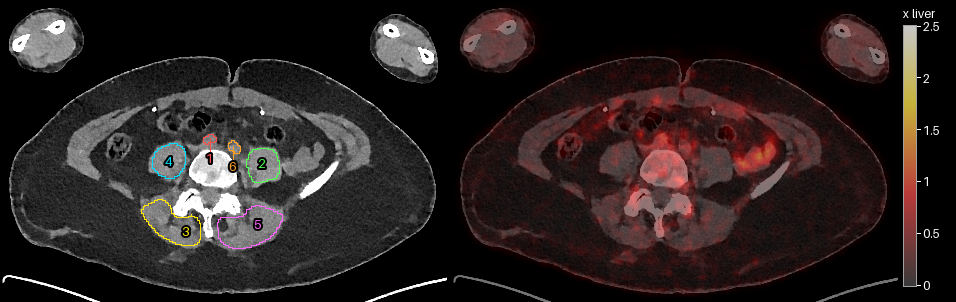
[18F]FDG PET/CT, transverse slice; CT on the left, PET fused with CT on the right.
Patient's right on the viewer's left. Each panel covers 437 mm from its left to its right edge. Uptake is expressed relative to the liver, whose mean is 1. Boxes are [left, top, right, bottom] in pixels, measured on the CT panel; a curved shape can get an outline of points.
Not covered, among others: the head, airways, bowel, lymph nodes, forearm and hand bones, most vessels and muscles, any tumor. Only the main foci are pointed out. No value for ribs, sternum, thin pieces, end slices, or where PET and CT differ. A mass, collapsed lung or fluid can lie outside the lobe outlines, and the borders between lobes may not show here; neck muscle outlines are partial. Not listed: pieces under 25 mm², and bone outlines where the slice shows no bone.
Lower abdomen, at the iliac crests.
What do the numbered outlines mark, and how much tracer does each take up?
1: right common iliac artery
2: left psoas, mean uptake 0.1 times the liver's
3: right deep back muscles, mean uptake 0.2 times the liver's
4: right psoas, mean uptake 0.2 times the liver's
5: left deep back muscles, mean uptake 0.2 times the liver's
6: left common iliac artery
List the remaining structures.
Left common iliac vein: [206, 143, 220, 147]
Right common iliac vein: [191, 145, 204, 151]
Left ilium: outline 338,158 340,161 331,178 303,200 298,200 302,188 320,176 328,165
Vertebrae (parts of two levels): [189, 151, 237, 187] and [221, 194, 240, 212] and outline 190,197 197,197 202,209 211,213 209,214 211,235 207,236 204,233 203,213 194,209 187,210 185,215 179,215 176,212 176,210 183,210 184,204 and [213, 199, 235, 213]; mean uptake 0.6 times the liver's